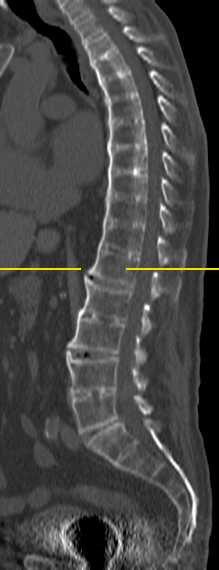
The yellow line on this side view shows where the following axial slice lies.
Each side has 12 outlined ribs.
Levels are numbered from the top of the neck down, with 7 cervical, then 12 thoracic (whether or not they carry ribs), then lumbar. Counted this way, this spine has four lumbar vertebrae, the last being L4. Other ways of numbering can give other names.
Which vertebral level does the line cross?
Level: T12.
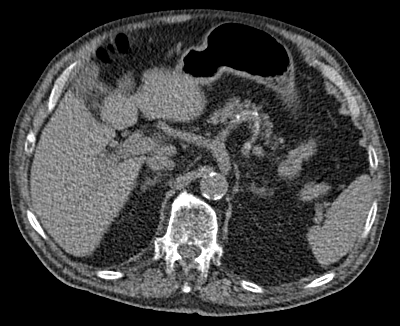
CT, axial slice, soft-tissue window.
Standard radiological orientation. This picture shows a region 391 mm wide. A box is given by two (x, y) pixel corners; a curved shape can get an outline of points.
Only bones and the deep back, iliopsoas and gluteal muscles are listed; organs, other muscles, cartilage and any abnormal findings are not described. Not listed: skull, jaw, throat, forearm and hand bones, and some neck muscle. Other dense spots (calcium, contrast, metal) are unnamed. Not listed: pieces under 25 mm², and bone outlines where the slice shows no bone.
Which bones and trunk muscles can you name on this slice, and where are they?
Part of T11: (185, 284)-(187, 292). The T12 vertebra is at (161, 192)-(218, 273). The left rib 8 is at (369, 146)-(377, 165). The left rib 9 is at (367, 201)-(377, 230). Left rib 10: (309, 274)-(334, 285). Left rib 11: (242, 281)-(263, 291). The right rib 9 is at (25, 134)-(34, 150). Right rib 10 at (27, 211)-(44, 237). Right rib 11: (96, 271)-(120, 277). Left paraspinal muscles at (195, 274)-(246, 302). Right paraspinal muscles: (121, 269)-(178, 294).